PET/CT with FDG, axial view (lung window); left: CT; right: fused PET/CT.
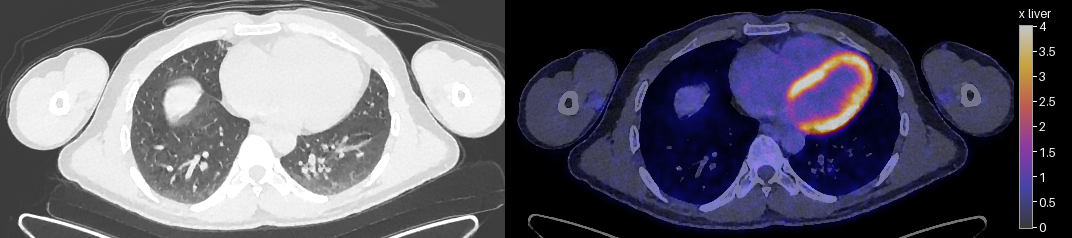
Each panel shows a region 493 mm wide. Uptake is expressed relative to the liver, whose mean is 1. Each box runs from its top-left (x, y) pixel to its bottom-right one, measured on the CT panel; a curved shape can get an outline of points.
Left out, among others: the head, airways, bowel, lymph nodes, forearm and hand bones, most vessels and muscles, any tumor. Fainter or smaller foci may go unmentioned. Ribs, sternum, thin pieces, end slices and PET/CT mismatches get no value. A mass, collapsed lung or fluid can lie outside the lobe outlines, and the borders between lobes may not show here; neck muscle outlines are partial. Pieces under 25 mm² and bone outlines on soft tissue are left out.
Lower chest and upper abdomen.
On this slice:
Liver: (165, 84) to (199, 114)
Left lower lobe: (280, 123) to (390, 195); mean uptake 0.4 times the liver's
Right lower lobe: (129, 86) to (250, 204); mean uptake 0.3 times the liver's
Right middle lobe: (142, 40) to (230, 99); mean uptake 0.2 times the liver's
Left upper lobe: (340, 69) to (391, 129); mean uptake 0.2 times the liver's
Myocardium: outline (334, 51) (350, 54) (358, 62) (361, 86) (355, 100) (337, 121) (321, 129) (310, 129) (302, 121) (315, 121) (326, 116) (350, 92) (354, 80) (351, 65) (336, 58) (311, 70) (300, 81) (287, 87) (281, 96) (277, 87) (285, 77) (314, 57); mean uptake 3.6 times the liver's
Left atrium: (264, 99) to (300, 123); mean uptake 1.2 times the liver's
Right atrium: (221, 48) to (275, 115); mean uptake 0.8 times the liver's
Left ventricle: (282, 59) to (353, 120); mean uptake 1.3 times the liver's
Right ventricle: (253, 36) to (335, 87); mean uptake 0.8 times the liver's
Aorta: (272, 132) to (296, 152); mean uptake 0.8 times the liver's
Left deep back muscles: (261, 188) to (309, 213); mean uptake 0.3 times the liver's
Right deep back muscles: (217, 188) to (253, 213); mean uptake 0.4 times the liver's
Left humerus: (452, 83) to (472, 106); mean uptake 0.2 times the liver's
Right humerus: (48, 90) to (69, 115); mean uptake 0.1 times the liver's
Sternum: (236, 23) to (280, 34)
Vertebrae (parts of two levels): (228, 136) to (290, 197) and (254, 187) to (261, 195); mean uptake 0.8 times the liver's
Right ribs: (162, 37) to (187, 60) and (127, 81) to (138, 110) and (120, 125) to (129, 152) and outline (235, 162) (238, 171) (231, 178) (225, 196) (209, 207) (191, 210) (190, 207) (209, 198) (224, 183) and (130, 167) to (156, 201)
Left ribs: (328, 33) to (358, 52) and (381, 70) to (393, 95) and (391, 113) to (400, 135) and (367, 153) to (389, 184) and outline (276, 160) (284, 172) (301, 187) (313, 194) (326, 196) (327, 200) (308, 200) (294, 193) (284, 177) (274, 169)